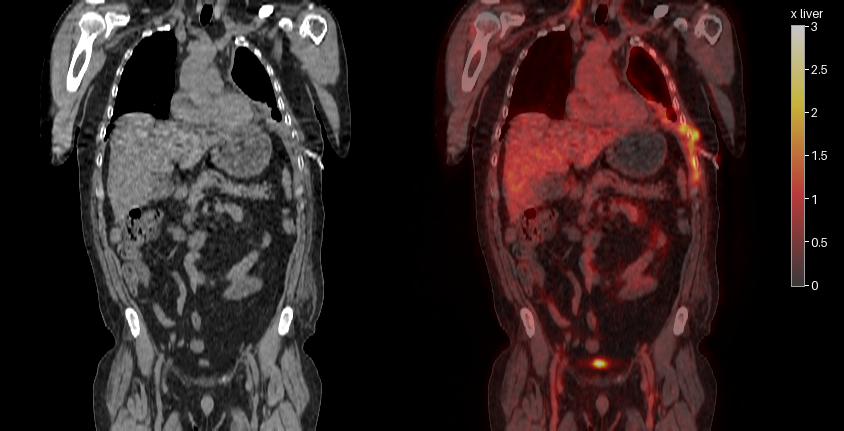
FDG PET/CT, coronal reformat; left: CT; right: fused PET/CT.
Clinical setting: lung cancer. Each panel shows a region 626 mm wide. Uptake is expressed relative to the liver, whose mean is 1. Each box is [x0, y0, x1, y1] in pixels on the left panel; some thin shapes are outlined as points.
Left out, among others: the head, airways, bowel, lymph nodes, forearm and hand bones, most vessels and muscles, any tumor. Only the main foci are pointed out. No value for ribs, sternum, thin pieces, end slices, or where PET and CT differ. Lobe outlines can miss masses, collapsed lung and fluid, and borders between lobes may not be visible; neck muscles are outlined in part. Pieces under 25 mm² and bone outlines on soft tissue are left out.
The plane lies in the middle of the trunk.
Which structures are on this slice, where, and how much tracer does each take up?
[{"structure": "gallbladder", "location": "[151, 172, 173, 199]", "uptake": "mean uptake 0.4 times the liver's"}, {"structure": "liver", "location": "[107, 112, 221, 224] and [110, 231, 119, 243]", "uptake": "here 0.9 times the whole liver's mean"}, {"structure": "right lower lobe", "location": "[107, 125, 112, 130]"}, {"structure": "right middle lobe", "location": "[113, 84, 172, 118]", "uptake": "mean uptake 0.3 times the liver's"}, {"structure": "left upper lobe", "location": "[232, 47, 280, 121]", "uptake": "mean uptake 0.3 times the liver's"}, {"structure": "right upper lobe", "location": "[119, 31, 175, 86]", "uptake": "mean uptake 0.2 times the liver's"}, {"structure": "pancreas", "location": "outline 209,169 212,172 217,172 218,175 222,175 225,181 231,181 232,184 245,184 246,187 249,187 250,184 263,184 264,187 268,187 269,199 249,199 248,196 246,199 245,196 222,193 218,184 215,183 214,186 207,186 206,190 201,191 200,196 194,200 191,208 190,205 187,205 186,200 191,193 192,184 195,183 202,172 208,172 and [183, 212, 194, 224]", "uptake": "mean uptake 0.5 times the liver's"}, {"structure": "spleen", "location": "[281, 169, 291, 199]"}, {"structure": "stomach", "location": "[211, 128, 271, 177]", "uptake": "mean uptake 0.2 times the liver's"}, {"structure": "left thyroid lobe", "location": "[214, 0, 220, 18]"}, {"structure": "right thyroid lobe", "location": "[197, 0, 201, 11]"}, {"structure": "myocardium", "location": "[206, 91, 253, 130]", "uptake": "mean uptake 0.8 times the liver's"}, {"structure": "right atrium", "location": "[169, 87, 194, 124]", "uptake": "mean uptake 0.7 times the liver's"}, {"structure": "left ventricle", "location": "[219, 97, 248, 124]", "uptake": "mean uptake 0.8 times the liver's"}, {"structure": "right ventricle", "location": "[192, 106, 214, 130]", "uptake": "mean uptake 0.7 times the liver's"}, {"structure": "aorta", "location": "[180, 44, 215, 105]", "uptake": "mean uptake 0.7 times the liver's"}, {"structure": "left external iliac or femoral artery", "location": "[247, 353, 257, 383]"}, {"structure": "right external iliac or femoral artery", "location": "[155, 356, 162, 383]"}, {"structure": "left femoral vein", "location": "[247, 372, 251, 383]"}, {"structure": "portal and splenic vein", "location": "[175, 159, 178, 161]"}, {"structure": "main pulmonary artery", "location": "[202, 69, 221, 96]", "uptake": "mean uptake 0.7 times the liver's"}, {"structure": "left iliopsoas", "location": "[258, 315, 277, 377]", "uptake": "mean uptake 0.3 times the liver's"}, {"structure": "right iliopsoas", "location": "[137, 331, 153, 374]", "uptake": "mean uptake 0.4 times the liver's"}, {"structure": "left ilium", "location": "[279, 306, 292, 333]", "uptake": "mean uptake 0.4 times the liver's"}, {"structure": "right ilium", "location": "[126, 309, 138, 336]", "uptake": "mean uptake 0.5 times the liver's"}, {"structure": "left clavicle", "location": "[259, 6, 271, 18]"}, {"structure": "left humerus", "location": "[300, 12, 326, 43]", "uptake": "mean uptake 0.2 times the liver's"}, {"structure": "right humerus", "location": "[67, 12, 103, 90]", "uptake": "mean uptake 0.4 times the liver's"}, {"structure": "left scapula", "location": "[280, 19, 293, 30]"}, {"structure": "right scapula", "location": "[87, 0, 129, 36]", "uptake": "mean uptake 0.3 times the liver's"}, {"structure": "right ribs", "location": "[157, 25, 168, 30] and [143, 31, 150, 36] and [125, 50, 132, 58] and [117, 69, 122, 74] and [112, 84, 116, 96] and [108, 106, 112, 118] and [100, 128, 105, 136] and [97, 153, 101, 165]"}, {"structure": "left ribs", "location": "[235, 37, 247, 46] and [254, 50, 260, 58] and [267, 66, 272, 74] and [275, 81, 279, 90] and [278, 97, 283, 108] and [285, 116, 290, 124] and [293, 131, 297, 136] and [299, 156, 303, 168]"}]
Focal uptake in the lower chest or upper abdomen, left of the midline, next to a left rib, at [298, 131, 302, 136]: peak uptake 2.4 times the liver's mean.
Further areas of uptake in the abdomen or pelvis: [199, 362, 209, 368]; peak above 3 times the liver's mean, the top of the scale.